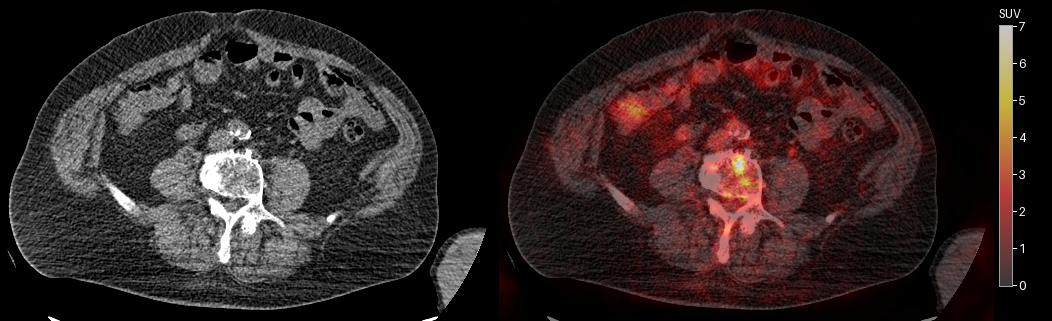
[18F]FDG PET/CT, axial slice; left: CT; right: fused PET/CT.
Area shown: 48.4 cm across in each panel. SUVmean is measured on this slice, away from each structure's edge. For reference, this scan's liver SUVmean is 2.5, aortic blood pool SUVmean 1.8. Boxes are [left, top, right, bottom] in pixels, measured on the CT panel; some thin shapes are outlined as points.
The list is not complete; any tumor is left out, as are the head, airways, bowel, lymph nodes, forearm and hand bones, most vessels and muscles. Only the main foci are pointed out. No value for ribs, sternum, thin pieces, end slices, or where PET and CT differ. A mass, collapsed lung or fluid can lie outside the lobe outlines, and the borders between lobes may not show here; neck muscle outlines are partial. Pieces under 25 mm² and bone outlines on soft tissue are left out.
Level of the iliac crests.
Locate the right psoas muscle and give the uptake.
At [153, 147, 198, 198]; mean SUV 0.8.
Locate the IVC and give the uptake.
At [208, 130, 232, 147]; mean SUV 2.1, below the liver.
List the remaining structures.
Right common iliac artery: [230, 124, 238, 132]
Right iliac bone: outline 102,175 106,176 117,190 138,207 139,211 135,215 127,212 117,203 107,187 103,185
Left psoas muscle: [271, 159, 307, 210]; mean SUV 0.8
Left common iliac artery: [242, 130, 247, 136]
Left iliac bone: [326, 210, 339, 223]
Vertebrae (parts of two levels): [200, 150, 282, 244] and [242, 219, 251, 231] and [219, 242, 228, 261]; mean SUV 1.9 outside the foci
Left paraspinal muscles: [235, 227, 306, 281]; mean SUV 0.7
Right paraspinal muscles: [154, 214, 218, 269]; mean SUV 0.7
A focus of increased uptake lies in the spine, at [234, 156, 245, 174]; peak above the display maximum of SUV 7. Focal uptake in the spine, at [243, 178, 250, 185]: SUV up to 5.0 here.